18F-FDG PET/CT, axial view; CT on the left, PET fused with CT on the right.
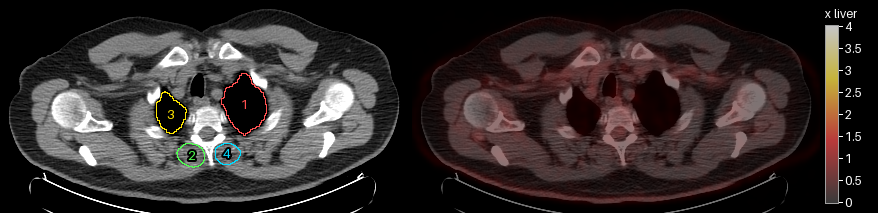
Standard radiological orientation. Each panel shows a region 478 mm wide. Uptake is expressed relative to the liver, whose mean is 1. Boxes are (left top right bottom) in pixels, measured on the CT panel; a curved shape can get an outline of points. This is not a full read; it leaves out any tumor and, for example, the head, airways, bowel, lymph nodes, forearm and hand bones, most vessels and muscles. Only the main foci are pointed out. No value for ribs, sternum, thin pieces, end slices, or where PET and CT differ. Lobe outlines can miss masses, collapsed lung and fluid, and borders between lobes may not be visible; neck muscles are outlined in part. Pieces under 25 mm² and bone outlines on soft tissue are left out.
Level of the thoracic inlet.
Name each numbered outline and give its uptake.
1: left upper lobe, mean uptake 0.2 times the liver's
2: right deep back muscles, mean uptake 0.2 times the liver's
3: right upper lobe
4: left deep back muscles, mean uptake 0.2 times the liver's
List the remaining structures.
Left clavicle: (219 43 246 59); mean uptake 0.4 times the liver's
Right clavicle: (157 47 187 69); mean uptake 0.4 times the liver's
Left humerus: (323 81 354 115); mean uptake 0.2 times the liver's
Right humerus: (52 91 88 129); mean uptake 0.2 times the liver's
Left scapula: (303 101 340 126) and (320 132 335 156); mean uptake 0.4 times the liver's
Right scapula: (75 113 112 132) and (78 146 95 164); mean uptake 0.4 times the liver's
Vertebrae (parts of two levels): (196 107 217 114) and (193 116 221 132) and outline 193,135 196,135 203,142 212,141 218,135 224,137 212,148 212,165 209,164 205,149 191,139
Right ribs: (148 89 159 103) and (189 115 193 122) and (150 127 163 137)
Left ribs: (251 73 265 89) and (263 113 278 132) and (221 115 225 121)